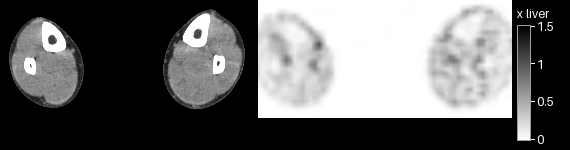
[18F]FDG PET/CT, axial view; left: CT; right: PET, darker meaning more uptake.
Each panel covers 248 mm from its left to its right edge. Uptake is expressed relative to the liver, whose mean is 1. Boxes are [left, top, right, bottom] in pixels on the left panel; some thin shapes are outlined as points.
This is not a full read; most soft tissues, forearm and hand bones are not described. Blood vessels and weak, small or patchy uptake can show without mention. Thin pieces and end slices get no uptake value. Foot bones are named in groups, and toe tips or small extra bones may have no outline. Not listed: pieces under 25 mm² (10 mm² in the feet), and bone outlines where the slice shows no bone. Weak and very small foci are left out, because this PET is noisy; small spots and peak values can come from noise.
Lower legs.
Left fibula at [213, 55, 224, 74]. The right fibula is at [24, 57, 35, 74]. Left tibia, [183, 13, 209, 47], mean uptake 0.3 times the liver's. Right tibia, [41, 21, 65, 52], mean uptake 0.4 times the liver's.